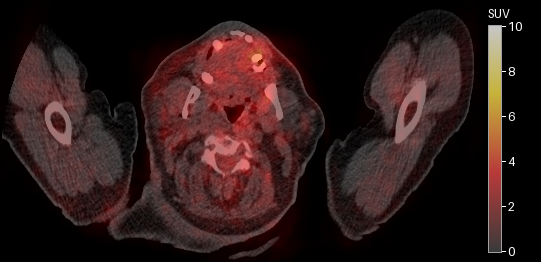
FDG PET/CT, axial view; fused image.
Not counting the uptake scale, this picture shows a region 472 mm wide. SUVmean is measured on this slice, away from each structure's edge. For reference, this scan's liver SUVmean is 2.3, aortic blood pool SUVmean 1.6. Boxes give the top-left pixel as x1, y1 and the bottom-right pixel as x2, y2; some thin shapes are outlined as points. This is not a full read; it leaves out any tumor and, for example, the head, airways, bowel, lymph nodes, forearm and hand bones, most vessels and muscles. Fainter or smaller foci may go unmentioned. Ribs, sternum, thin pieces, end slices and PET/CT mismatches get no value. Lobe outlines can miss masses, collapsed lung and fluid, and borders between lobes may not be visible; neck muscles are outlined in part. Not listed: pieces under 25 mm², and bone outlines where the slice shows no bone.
Level of the upper cervical spine.
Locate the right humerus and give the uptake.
At x1=45 y1=101 x2=71 y2=145; mean SUV 1.2.
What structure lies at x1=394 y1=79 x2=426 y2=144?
Left humerus, mean SUV 1.3.
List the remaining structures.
Cervical vertebrae (parts of two levels): x1=203 y1=136 x2=240 y2=172 and x1=243 y1=142 x2=251 y2=156 and x1=232 y1=160 x2=245 y2=172 and x1=243 y1=160 x2=248 y2=168; mean SUV 2.3
There is a focus of increased uptake at the level of the upper neck, over 4 cm in front of the spine (SUV up to 4.6 here), at x1=237 y1=41 x2=268 y2=78. Focal uptake at the level of the upper neck, over 4 cm in front of the spine, near the midline, at x1=214 y1=41 x2=238 y2=51: SUV up to 4.1 here. There is a focus of increased uptake at the level of the upper neck, left of the midline, in front of the spine (SUV up to 4.1 here), at x1=252 y1=90 x2=270 y2=109. Focal uptake at the level of the upper neck, left of the midline, in front of the spine, at x1=236 y1=114 x2=247 y2=129: SUV up to 3.7 here. A focus of increased uptake lies at the level of the upper neck, over 4 cm in front of the spine, near the midline, at x1=216 y1=71 x2=227 y2=78; SUV up to 3.5 here.